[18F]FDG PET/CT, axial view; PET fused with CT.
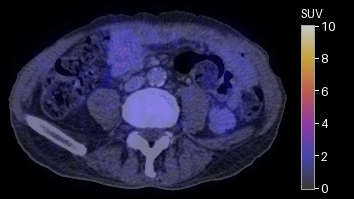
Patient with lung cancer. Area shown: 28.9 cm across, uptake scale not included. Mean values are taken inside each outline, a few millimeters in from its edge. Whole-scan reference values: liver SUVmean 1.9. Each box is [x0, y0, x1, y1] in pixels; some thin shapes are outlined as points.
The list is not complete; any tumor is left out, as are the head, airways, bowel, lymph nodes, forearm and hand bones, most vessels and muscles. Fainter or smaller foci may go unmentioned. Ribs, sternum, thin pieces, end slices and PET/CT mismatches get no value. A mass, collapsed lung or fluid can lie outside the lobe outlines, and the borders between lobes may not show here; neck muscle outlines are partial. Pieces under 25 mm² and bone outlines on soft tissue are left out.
Lower abdomen, at the iliac crests.
| Structure | Location | Uptake |
|---|---|---|
| aorta | [147, 68, 166, 84] | SUVmean 1.6, below the liver |
| inferior vena cava | [125, 76, 144, 90] | - |
| left deep back muscles | [159, 145, 209, 183] | SUVmean 0.8 |
| right deep back muscles | [88, 148, 143, 183] | SUVmean 0.8 |
| left psoas | [179, 87, 207, 129] | SUVmean 1.0 |
| right psoas | [88, 88, 120, 126] | SUVmean 0.9 |
| right ilium | outline 25,115 35,116 52,125 83,145 86,152 74,154 40,134 27,123 | SUVmean 0.7 |
| vertebrae (parts of two levels) | [122, 88, 178, 126] and [127, 131, 136, 146] and outline 136,136 146,141 150,148 164,136 169,139 167,146 152,158 153,175 145,172 147,156 138,147 131,146 | SUVmean 1.4 |